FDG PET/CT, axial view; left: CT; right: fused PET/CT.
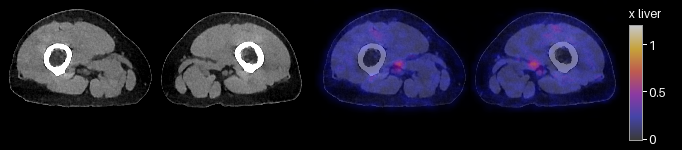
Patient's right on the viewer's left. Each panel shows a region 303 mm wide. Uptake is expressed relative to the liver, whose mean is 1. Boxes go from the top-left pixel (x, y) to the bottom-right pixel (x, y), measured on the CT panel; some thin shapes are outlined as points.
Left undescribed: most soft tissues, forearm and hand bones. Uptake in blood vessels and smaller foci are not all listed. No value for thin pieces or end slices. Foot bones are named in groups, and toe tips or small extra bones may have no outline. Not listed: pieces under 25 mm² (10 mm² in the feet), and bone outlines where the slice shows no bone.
Thigh level.
[{"structure": "left femur", "location": "(235, 40) to (263, 71)", "uptake": "mean uptake 0.1 times the liver's"}, {"structure": "right femur", "location": "(43, 41) to (71, 74)", "uptake": "mean uptake 0.1 times the liver's"}]